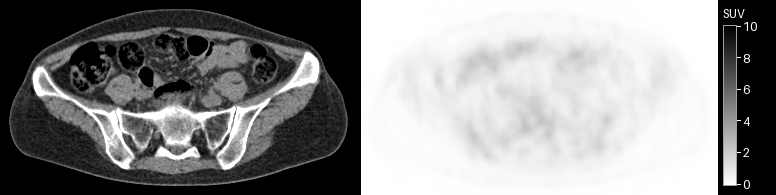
[18F]FDG PET/CT, axial view; CT on the left, PET in inverted gray scale on the right.
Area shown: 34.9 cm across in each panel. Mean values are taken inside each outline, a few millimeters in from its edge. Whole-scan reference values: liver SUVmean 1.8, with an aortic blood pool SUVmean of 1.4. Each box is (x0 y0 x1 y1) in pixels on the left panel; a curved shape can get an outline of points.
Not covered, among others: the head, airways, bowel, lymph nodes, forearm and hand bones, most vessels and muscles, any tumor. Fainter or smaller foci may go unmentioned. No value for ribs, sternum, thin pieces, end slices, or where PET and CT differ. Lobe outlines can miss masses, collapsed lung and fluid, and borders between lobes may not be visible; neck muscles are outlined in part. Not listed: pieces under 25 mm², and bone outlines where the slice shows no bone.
Pelvic level.
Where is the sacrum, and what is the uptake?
At (117 105 234 160); mean SUV 1.4.
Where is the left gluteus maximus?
At (248 136 272 156).
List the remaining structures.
Left psoas muscle: (217 73 245 99); mean SUV 0.8
Left iliac bone: outline 306,52 317,58 318,74 314,83 273,97 252,121 242,157 228,169 223,169 216,155 229,141 236,107 259,104 283,87 298,71; mean SUV 1.1
Left paraspinal muscles: (183 159 213 172); mean SUV 0.7
Left iliac vein: (203 93 222 105)
Right iliac bone: outline 38,65 42,65 61,92 74,96 89,107 116,112 120,137 133,155 128,169 118,166 107,155 100,125 82,107 65,98 35,92 32,75; mean SUV 1.1
Right iliac vein: (134 90 147 99)
Right iliac artery: (134 82 141 89)
Right paraspinal muscles: (137 154 171 172); mean SUV 0.6
Right iliacus muscle: (82 99 113 109)
Right gluteus medius: outline 46,97 64,100 90,117 101,131 104,142 95,142 78,125 49,112; mean SUV 0.6
Left gluteus medius: outline 308,83 312,85 312,93 301,109 267,135 251,141 252,128 260,114 274,100; mean SUV 0.6
Right psoas muscle: (106 76 135 101); mean SUV 0.8
Left iliacus muscle: (243 82 282 104)